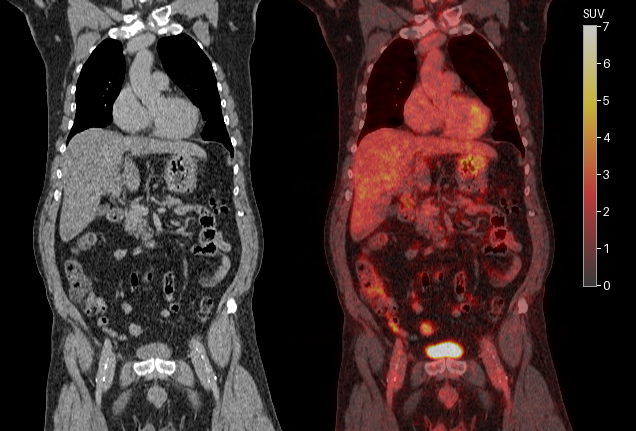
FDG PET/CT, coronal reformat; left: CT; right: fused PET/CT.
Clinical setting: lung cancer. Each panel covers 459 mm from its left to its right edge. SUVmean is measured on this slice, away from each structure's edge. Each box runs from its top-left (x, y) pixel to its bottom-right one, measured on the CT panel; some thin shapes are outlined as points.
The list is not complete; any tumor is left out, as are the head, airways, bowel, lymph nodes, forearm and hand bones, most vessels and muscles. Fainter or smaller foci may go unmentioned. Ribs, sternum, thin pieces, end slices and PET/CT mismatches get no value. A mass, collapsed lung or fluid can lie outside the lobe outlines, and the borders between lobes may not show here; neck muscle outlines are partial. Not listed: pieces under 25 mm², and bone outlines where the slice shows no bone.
The plane lies in the middle of the trunk.
Anatomy and uptake:
Urinary bladder: (136, 343) to (170, 359); peak above SUV 7, the top of the scale
Gallbladder: (97, 204) to (109, 215); SUVmean 1.0
Liver: outline (93, 127) (118, 133) (122, 137) (142, 137) (152, 141) (193, 142) (203, 150) (204, 155) (193, 155) (188, 151) (178, 151) (177, 153) (158, 153) (155, 151) (154, 153) (133, 155) (132, 160) (139, 174) (137, 188) (130, 190) (125, 185) (122, 185) (113, 188) (111, 192) (101, 194) (92, 220) (71, 239) (63, 241) (60, 237) (60, 210) (63, 203) (63, 156) (68, 142) (77, 133); SUVmean 2.5
Left lower lobe: (201, 116) to (232, 155); SUVmean 0.4
Right lower lobe: outline (85, 120) (104, 120) (109, 122) (109, 125) (89, 126) (79, 130) (66, 143) (73, 124) (84, 122)
Right middle lobe: (74, 86) to (120, 123); SUVmean 0.6
Left upper lobe: (157, 34) to (221, 121); SUVmean 0.5
Right upper lobe: (76, 39) to (125, 93); SUVmean 0.5
Pancreas: (124, 208) to (151, 241) and (161, 195) to (181, 207); SUVmean 1.6
Stomach: (165, 152) to (196, 192); SUVmean 2.4; within 1 cm of its outline or inside it: peak SUV 4.3 in this picture
Myocardium: outline (165, 96) (186, 97) (198, 109) (198, 126) (188, 138) (166, 140) (154, 134) (150, 112) (160, 130) (169, 135) (184, 133) (192, 123) (190, 109) (177, 100) (166, 102) (162, 98); SUVmean 2.4
Right atrium: (112, 86) to (149, 132); SUVmean 2.4
Left ventricle: (150, 99) to (191, 134); SUVmean 2.7
Aorta: (129, 49) to (158, 106); SUVmean 2.2
Left external iliac or femoral artery: outline (191, 339) (196, 339) (202, 345) (212, 367) (212, 378) (208, 376) (204, 362) (199, 352) (191, 344)
Right external iliac or femoral artery: (96, 339) to (111, 383); SUVmean 1.9
Left external iliac or femoral vein: (190, 347) to (205, 376); SUVmean 1.7
Right external iliac or femoral vein: (105, 352) to (115, 379); SUVmean 1.7
Portal and splenic vein: (131, 204) to (148, 215) and (112, 187) to (120, 198) and (157, 208) to (165, 213)
Pulmonary artery: (152, 71) to (167, 89); SUVmean 1.9
Left iliopsoas: (207, 309) to (230, 366); SUVmean 0.9
Right iliopsoas: (74, 337) to (92, 370)
Left pubic bone: (155, 358) to (174, 374); SUVmean 1.4
Left ilium: (227, 298) to (235, 312)
Right pubic bone: (133, 358) to (153, 374); SUVmean 1.5
Left clavicle: (152, 6) to (170, 25); SUVmean 1.7
Right clavicle: (124, 15) to (135, 23)
Sternum: (127, 19) to (142, 36) and (151, 21) to (153, 27)
Right ribs: (108, 28) to (116, 38) and (90, 47) to (94, 53) and (77, 66) to (81, 72) and (71, 86) to (75, 93) and (71, 103) to (75, 111) and (68, 120) to (72, 128) and (60, 144) to (64, 151) and (57, 171) to (59, 177) and (54, 189) to (57, 200)
Left ribs: (172, 24) to (182, 35) and (197, 43) to (201, 48) and (211, 64) to (215, 70) and (218, 82) to (220, 91) and (221, 99) to (224, 106) and (224, 116) to (228, 125) and (230, 139) to (235, 145) and (234, 163) to (237, 173) and (233, 186) to (237, 194)
There is increased uptake outside the named organs at (87, 290) to (90, 291) (peak SUV 4.2 in this picture).